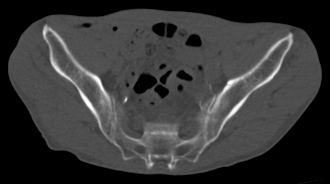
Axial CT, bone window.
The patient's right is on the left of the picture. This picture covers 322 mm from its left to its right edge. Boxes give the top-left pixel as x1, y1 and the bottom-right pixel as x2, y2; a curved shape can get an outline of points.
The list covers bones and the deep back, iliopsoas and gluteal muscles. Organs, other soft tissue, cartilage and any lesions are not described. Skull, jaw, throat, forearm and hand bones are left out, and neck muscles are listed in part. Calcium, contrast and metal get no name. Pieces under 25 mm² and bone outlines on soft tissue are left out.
The slice passes through the pelvis.
Left ilium: outline 288,33 292,33 292,43 278,71 247,96 215,139 207,143 205,116 217,93 222,91 228,79 249,69 271,44. Right ilium: outline 45,24 64,39 80,63 100,78 112,106 113,128 110,134 101,131 76,87 51,63 50,47 42,35. The sacrum is at outline 214,96 204,116 206,146 195,162 177,160 175,168 170,169 168,161 161,157 154,159 148,168 138,155 124,159 113,142 113,98 123,112 121,129 131,138 141,138 149,123 175,124 176,135 181,140 190,140 201,125 197,120 201,112 199,104 203,106. Left gluteus maximus at outline 274,116 283,119 263,142 213,162 202,160 207,150 236,130. Right gluteus maximus: outline 39,106 49,107 106,138 120,155 120,162 108,163 98,155 57,139 40,117. The left gluteus medius is at outline 305,55 312,58 315,83 303,100 281,114 261,115 237,122 256,99 292,81 298,75. Right gluteus medius: outline 20,46 27,47 27,54 33,69 48,83 63,90 77,104 86,109 89,117 82,119 65,111 72,104 64,92 57,98 60,108 57,108 40,102 19,85 14,75 13,58 14,52. Left gluteus minimus: outline 296,43 304,47 304,55 292,77 269,94 250,98 254,90 281,71. Right gluteus minimus at outline 33,33 38,33 47,60 72,84 75,94 54,83 36,65 31,54. The left iliopsoas is at x1=221 y1=30 x2=283 y2=74. Right iliopsoas at x1=54 y1=21 x2=115 y2=72.